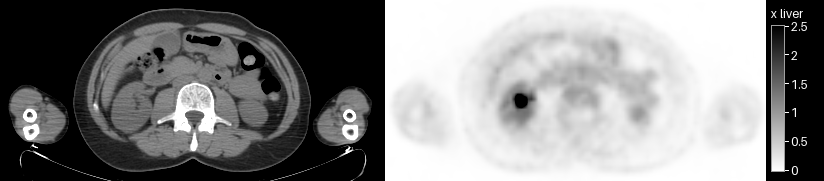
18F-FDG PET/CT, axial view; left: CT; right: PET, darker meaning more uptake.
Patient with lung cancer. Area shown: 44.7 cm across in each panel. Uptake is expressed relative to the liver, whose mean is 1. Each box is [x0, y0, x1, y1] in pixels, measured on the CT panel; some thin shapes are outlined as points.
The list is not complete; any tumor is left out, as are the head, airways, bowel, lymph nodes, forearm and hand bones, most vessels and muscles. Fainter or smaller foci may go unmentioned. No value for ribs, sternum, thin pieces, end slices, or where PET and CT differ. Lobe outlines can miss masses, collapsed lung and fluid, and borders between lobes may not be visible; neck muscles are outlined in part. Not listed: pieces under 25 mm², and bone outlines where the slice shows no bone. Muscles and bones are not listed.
Abdomen.
Anatomy and uptake:
Gallbladder: [155, 33, 180, 53]; mean uptake 0.5 times the liver's
Left kidney: [240, 101, 267, 125]; mean uptake 0.8 times the liver's
Right kidney: [113, 82, 149, 128]; mean uptake 1.1 times the liver's
Liver: outline 151,35 155,37 154,44 146,52 123,65 109,102 104,105 101,92 115,56 129,42
Pancreas: [172, 56, 192, 70]
Stomach: [187, 32, 237, 63]; mean uptake 0.7 times the liver's
Aorta: [197, 68, 212, 81]
Inferior vena cava: [174, 74, 191, 84]
On PET there is increased uptake at [129, 93, 142, 108], in or next to the right kidney (peak over 2.5 x liver, where the scale ends).